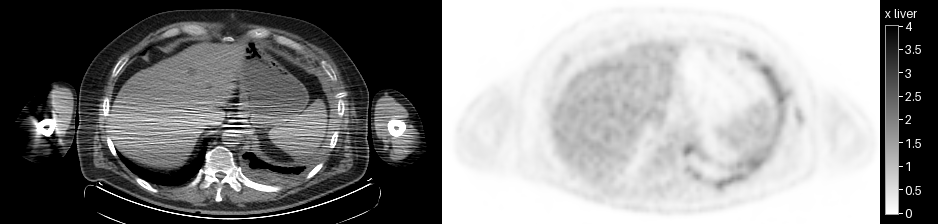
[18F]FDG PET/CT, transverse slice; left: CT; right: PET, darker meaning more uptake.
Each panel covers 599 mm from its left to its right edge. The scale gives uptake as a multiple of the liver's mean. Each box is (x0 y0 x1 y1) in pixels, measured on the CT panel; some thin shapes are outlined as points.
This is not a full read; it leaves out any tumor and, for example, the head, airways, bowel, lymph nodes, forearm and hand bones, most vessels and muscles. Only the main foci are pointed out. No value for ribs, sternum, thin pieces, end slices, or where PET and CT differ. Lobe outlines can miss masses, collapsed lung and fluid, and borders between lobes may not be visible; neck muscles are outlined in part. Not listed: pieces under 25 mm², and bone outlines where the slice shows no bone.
Level of the lung bases and upper abdomen.
Anatomy and uptake:
Liver: (108 43 242 166); mean uptake on this slice 1.0 times the whole liver's mean
Left lower lobe: outline 252,159 255,161 260,160 273,167 304,168 297,173 280,173 268,168 251,168 249,163 and (243 152 255 159)
Right lower lobe: outline 204,149 201,166 190,178 178,184 157,184 142,178 132,171 118,155 118,152 143,169 170,174 187,169 202,155
Spleen: (268 99 327 158); mean uptake 0.8 times the liver's
Stomach: (238 42 308 126); mean uptake 0.2 times the liver's
Aorta: (222 129 239 146); mean uptake 0.8 times the liver's
Inferior vena cava: (204 114 215 124)
Left deep back muscles: (222 187 261 203); mean uptake 0.4 times the liver's
Right deep back muscles: (179 187 214 201); mean uptake 0.5 times the liver's
Left humerus: (388 119 404 136); mean uptake 0.3 times the liver's
Right humerus: (36 119 56 135); mean uptake 0.2 times the liver's
Vertebrae (parts of two levels): (200 147 240 190) and (216 189 220 201); mean uptake 0.8 times the liver's
Right ribs: (113 58 126 75) and (103 98 107 115) and (107 138 115 155) and (192 171 203 184) and (136 179 156 191)
Left ribs: (323 63 335 79) and (338 100 343 114) and (330 132 337 147) and (308 164 322 177) and outline 238,168 251,182 273,188 277,187 278,189 268,191 246,185 237,178 236,173
A focus of increased uptake lies in the chest, left of the midline, next to the left lower lobe, at (242 148 252 154); peak uptake 2.0 times the liver's mean.